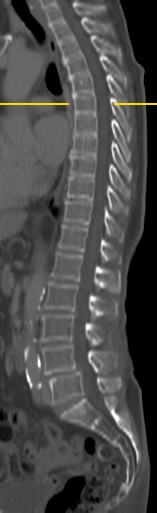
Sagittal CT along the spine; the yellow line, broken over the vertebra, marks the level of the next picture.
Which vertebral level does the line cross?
The line crosses the T6 vertebral body.
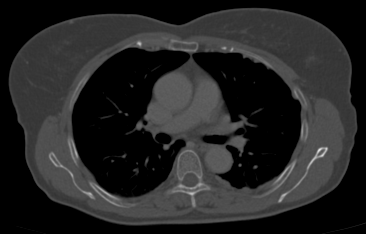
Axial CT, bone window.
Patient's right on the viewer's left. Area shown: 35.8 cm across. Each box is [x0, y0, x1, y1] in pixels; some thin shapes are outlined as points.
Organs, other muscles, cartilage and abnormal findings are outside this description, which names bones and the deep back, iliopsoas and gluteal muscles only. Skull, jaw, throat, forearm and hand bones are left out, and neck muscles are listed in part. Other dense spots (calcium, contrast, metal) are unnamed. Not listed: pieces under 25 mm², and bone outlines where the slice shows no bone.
Anatomy:
Part of T5: [191, 198, 195, 206]
T6 vertebra: outline 185,150 195,151 201,164 201,180 215,190 197,190 191,195 179,190 165,197 166,191 180,181 177,159
Left 3rd rib: [239, 47, 272, 67]
Left 4th rib: [294, 88, 305, 107]
Left 5th rib: [300, 121, 307, 141]
Left 6th rib: [257, 161, 295, 197]
Right 4th rib: [69, 76, 87, 107]
Right 5th rib: [68, 138, 78, 166]
Right 6th rib: [89, 182, 135, 207]
Sternum: [170, 40, 197, 51]
Left scapula: [279, 147, 327, 201]
Right scapula: [49, 152, 94, 197]
Left deep back muscles: [197, 193, 227, 207]
Right deep back muscles: [159, 193, 188, 209]